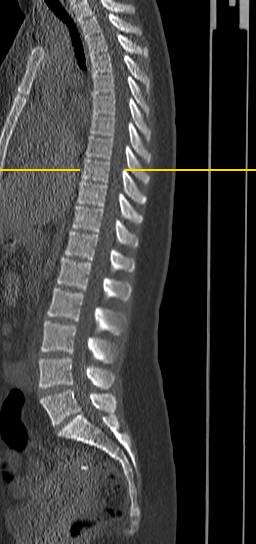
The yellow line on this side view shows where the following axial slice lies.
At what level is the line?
Level: T9.
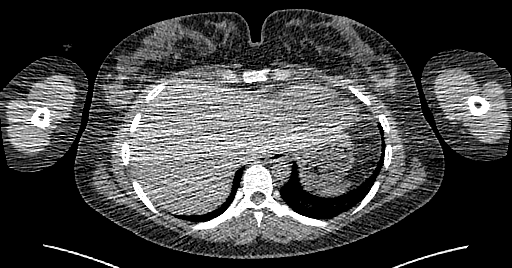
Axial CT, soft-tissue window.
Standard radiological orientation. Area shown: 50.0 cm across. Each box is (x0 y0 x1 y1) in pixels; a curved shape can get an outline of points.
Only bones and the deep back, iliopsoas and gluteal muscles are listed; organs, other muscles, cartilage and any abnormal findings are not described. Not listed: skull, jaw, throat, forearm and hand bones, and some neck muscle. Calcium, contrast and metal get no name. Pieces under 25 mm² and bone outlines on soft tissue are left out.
Labeled structures:
Part of T8: (255 212 262 224)
T9 vertebra: (235 165 283 215)
Left 5th rib: (351 88 368 104)
Left 6th rib: (380 115 388 130)
Left 7th rib: (385 145 391 167)
Left 8th rib: (354 182 377 212)
Left 9th rib: (278 200 323 224)
Right 5th rib: (147 85 163 100)
Right 6th rib: (131 115 139 130)
Right 7th rib: (121 144 128 164)
Right 8th rib: (134 182 156 212)
Right 9th rib: outline 239,191 241,191 242,196 230,217 210,227 200,227 199,229 194,227 220,216 233,203
Sternum: (243 71 265 82)
Left humerus: (467 96 489 115)
Right humerus: (31 107 50 127)
Left deep back muscles: (263 213 305 238)
Right deep back muscles: (215 212 254 238)